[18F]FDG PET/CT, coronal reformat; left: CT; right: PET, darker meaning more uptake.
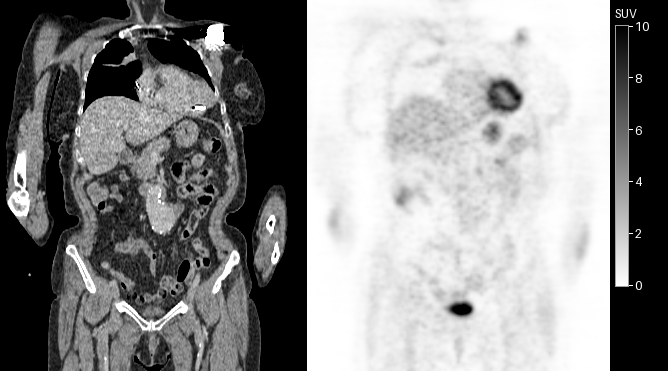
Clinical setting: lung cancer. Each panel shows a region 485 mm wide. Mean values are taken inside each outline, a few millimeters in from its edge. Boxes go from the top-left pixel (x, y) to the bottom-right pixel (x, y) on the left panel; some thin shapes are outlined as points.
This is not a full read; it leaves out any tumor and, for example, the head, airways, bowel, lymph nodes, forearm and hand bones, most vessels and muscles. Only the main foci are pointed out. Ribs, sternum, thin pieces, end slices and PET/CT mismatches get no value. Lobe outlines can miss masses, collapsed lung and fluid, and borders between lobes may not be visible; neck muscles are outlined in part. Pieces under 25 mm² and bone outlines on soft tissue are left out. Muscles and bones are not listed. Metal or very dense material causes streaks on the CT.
The plane lies in the front part of the trunk.
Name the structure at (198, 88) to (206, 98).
Left ventricle.
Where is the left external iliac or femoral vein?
At (187, 287) to (194, 299).
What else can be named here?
Bladder: (141, 305) to (162, 316); peak above the display maximum of SUV 10
Right external iliac or femoral artery: (110, 279) to (115, 286)
Stomach with its contents: (175, 120) to (198, 147); mean SUV 4.1
Right external iliac or femoral vein: (112, 285) to (118, 297)
Middle lobe of the right lung: (85, 73) to (137, 102); mean SUV 0.5
Left iliac or femoral artery: (192, 275) to (198, 288)
Gallbladder: (93, 154) to (116, 173); mean SUV 0.9
Heart muscle: (187, 81) to (214, 106); mean SUV 5.5
Upper lobe of the left lung: (148, 39) to (211, 85); mean SUV 0.6
Right atrium: (137, 75) to (151, 102); mean SUV 1.9
Upper lobe of the right lung: (89, 39) to (140, 74); mean SUV 0.7
Pancreas: (130, 137) to (168, 179); mean SUV 1.5
Lower lobe of the right lung: (83, 103) to (88, 108)
Portal or splenic vein: (151, 152) to (158, 158) and (124, 124) to (128, 128)
Aorta: (147, 184) to (174, 231); mean SUV 1.6
Liver: (79, 96) to (179, 171); mean SUV 2.4
Right ventricle: (151, 66) to (201, 113); mean SUV 2.9
There is also increased uptake at (90, 191) to (97, 203) and (189, 161) to (192, 162) (brightest of these: SUV up to 4.8 here), outside the named organs.